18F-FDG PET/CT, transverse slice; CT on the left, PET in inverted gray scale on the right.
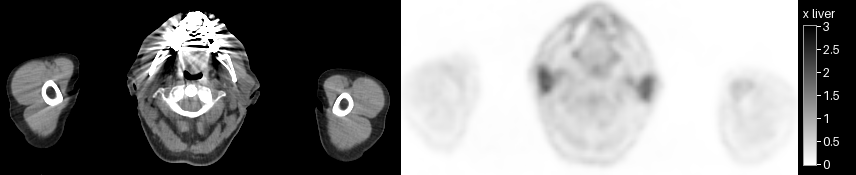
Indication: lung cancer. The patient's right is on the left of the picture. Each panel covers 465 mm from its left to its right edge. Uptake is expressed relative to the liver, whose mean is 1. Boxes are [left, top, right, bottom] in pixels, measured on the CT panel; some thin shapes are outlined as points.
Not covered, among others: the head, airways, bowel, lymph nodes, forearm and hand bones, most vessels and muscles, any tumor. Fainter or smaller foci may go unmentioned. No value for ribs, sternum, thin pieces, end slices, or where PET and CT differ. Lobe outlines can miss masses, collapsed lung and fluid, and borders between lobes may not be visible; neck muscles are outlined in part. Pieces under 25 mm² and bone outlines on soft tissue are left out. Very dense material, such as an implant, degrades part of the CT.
Level of the upper cervical spine.
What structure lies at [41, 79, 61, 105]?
Right humerus.
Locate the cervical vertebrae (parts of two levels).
At [185, 85, 195, 96] and outline 176,86 182,86 183,93 174,103 183,111 197,112 207,104 198,94 202,87 209,89 212,104 199,115 187,116 173,110 160,95 153,96 161,88 and [216, 92, 224, 100].
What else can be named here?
Left humerus: [333, 92, 353, 115]
Focal uptake at the level of the upper neck, far right of the midline, at [137, 68, 152, 91]: peak uptake 1.9 times the liver's mean. Focal uptake at the level of the upper neck, far left of the midline, at [238, 78, 250, 98]: peak uptake 1.7 times the liver's mean.